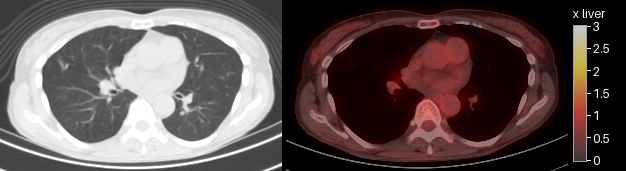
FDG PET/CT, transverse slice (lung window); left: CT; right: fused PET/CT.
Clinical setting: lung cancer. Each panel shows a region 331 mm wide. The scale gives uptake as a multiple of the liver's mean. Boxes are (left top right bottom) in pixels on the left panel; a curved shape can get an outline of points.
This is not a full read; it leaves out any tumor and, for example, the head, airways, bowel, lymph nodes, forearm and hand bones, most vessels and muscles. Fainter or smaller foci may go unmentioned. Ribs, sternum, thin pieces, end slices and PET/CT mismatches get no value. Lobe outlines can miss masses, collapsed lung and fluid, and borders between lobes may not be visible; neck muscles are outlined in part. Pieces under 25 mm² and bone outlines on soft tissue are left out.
The slice passes through the chest.
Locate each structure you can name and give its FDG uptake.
The lower lobe of the left lung is at (162 89 235 140), about 0.2 x liver. Lower lobe of the right lung, (43 77 137 143), about 0.2 x liver. Middle lobe of the right lung, (42 48 121 84), about 0.2 x liver. The upper lobe of the left lung is at (152 25 242 93), about 0.1 x liver. Upper lobe of the right lung, (61 26 146 59), about 0.2 x liver. Left atrium at (149 81 156 85). Aorta, (136 42 160 68) and (154 95 174 116), about 0.7 x liver. The pulmonary artery is at (160 39 181 63), about 0.6 x liver. Left paraspinal muscles, (147 139 173 153), about 0.3 x liver. Right paraspinal muscles (112 139 139 153): about 0.4 x liver. Left scapula: (231 96 261 124). Right scapula at (24 111 61 138). Sternum: (132 19 152 27). The vertebrae (parts of two levels) are at (129 100 154 125) and (121 128 167 141) and (142 146 145 153), about 0.8 x liver. Right ribs at (50 41 64 52) and (36 57 44 68) and (36 74 41 88) and (42 95 49 113) and (60 128 87 148). Left ribs at (222 38 236 47) and (242 55 248 64) and (242 71 247 85) and (231 95 239 113) and (173 136 213 146).